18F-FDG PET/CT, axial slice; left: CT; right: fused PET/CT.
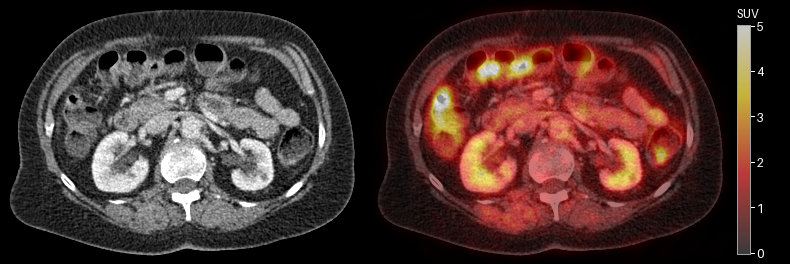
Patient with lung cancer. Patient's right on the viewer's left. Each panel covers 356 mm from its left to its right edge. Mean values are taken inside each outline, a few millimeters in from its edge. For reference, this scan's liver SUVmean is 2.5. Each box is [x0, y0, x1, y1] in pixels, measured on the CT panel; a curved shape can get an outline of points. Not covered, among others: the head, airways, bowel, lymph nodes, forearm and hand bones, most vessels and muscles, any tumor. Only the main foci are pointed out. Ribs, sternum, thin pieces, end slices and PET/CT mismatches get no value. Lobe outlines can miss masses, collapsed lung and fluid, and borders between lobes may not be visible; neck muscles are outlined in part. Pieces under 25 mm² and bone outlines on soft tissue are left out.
Abdominal level.
[{"structure": "left kidney", "location": "[231, 139, 274, 190]", "uptake": "SUVmean 3.0, above the liver"}, {"structure": "right kidney", "location": "[91, 131, 147, 192]", "uptake": "SUVmean 2.9, above the liver"}, {"structure": "pancreas", "location": "[131, 94, 174, 117]", "uptake": "SUVmean 2.0, below the liver"}, {"structure": "aorta", "location": "[181, 116, 201, 137]", "uptake": "SUVmean 2.1, below the liver"}, {"structure": "inferior vena cava", "location": "[145, 111, 172, 133]", "uptake": "SUVmean 1.9, below the liver"}, {"structure": "left deep back muscles", "location": "[193, 198, 252, 227]", "uptake": "SUVmean 1.1"}, {"structure": "right deep back muscles", "location": "[110, 201, 181, 229]", "uptake": "SUVmean 1.7"}, {"structure": "left psoas", "location": "[207, 168, 210, 178]"}, {"structure": "right psoas", "location": "[155, 170, 160, 183]"}, {"structure": "vertebra", "location": "[162, 151, 206, 181] and [173, 191, 198, 220]", "uptake": "SUVmean 1.2"}, {"structure": "right ribs", "location": "[47, 125, 52, 133] and [61, 173, 73, 189]"}, {"structure": "left ribs", "location": "[319, 124, 324, 146] and [287, 181, 301, 195] and [239, 202, 255, 206]"}]
There is increased uptake outside the named organs at [66, 91, 81, 125], [111, 63, 130, 77] and [143, 58, 161, 73] (highest among them: peak above SUV 5, the top of the scale).